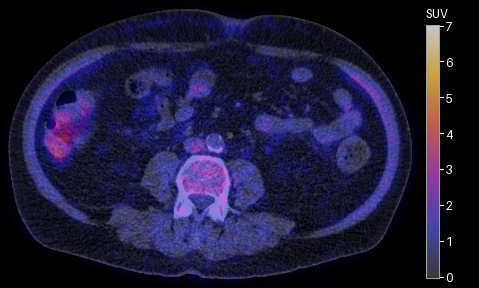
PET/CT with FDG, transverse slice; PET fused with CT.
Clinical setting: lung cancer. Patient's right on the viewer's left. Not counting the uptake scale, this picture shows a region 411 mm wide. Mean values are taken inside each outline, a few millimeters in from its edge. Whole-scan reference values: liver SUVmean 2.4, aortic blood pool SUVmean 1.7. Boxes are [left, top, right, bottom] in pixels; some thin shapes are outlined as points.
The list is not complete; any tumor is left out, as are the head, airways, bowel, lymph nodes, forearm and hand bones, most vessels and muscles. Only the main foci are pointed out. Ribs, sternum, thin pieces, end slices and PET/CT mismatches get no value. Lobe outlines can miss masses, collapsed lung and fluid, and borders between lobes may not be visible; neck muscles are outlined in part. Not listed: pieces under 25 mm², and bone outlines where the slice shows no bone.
Abdominal level.
Aorta at [205, 132, 223, 148]. Inferior vena cava [184, 137, 203, 153]: SUVmean about 2.0, below the liver. The left deep back muscles are at [202, 219, 272, 258], SUVmean about 0.9. The right deep back muscles are at [122, 216, 192, 255], SUVmean about 0.9. Left psoas [231, 160, 261, 207]: SUVmean about 1.1. The right psoas is at [145, 152, 178, 199], SUVmean about 1.0. Vertebrae (parts of two levels), [174, 155, 238, 219] and [184, 206, 190, 215] and [210, 209, 215, 219], SUVmean about 2.2.